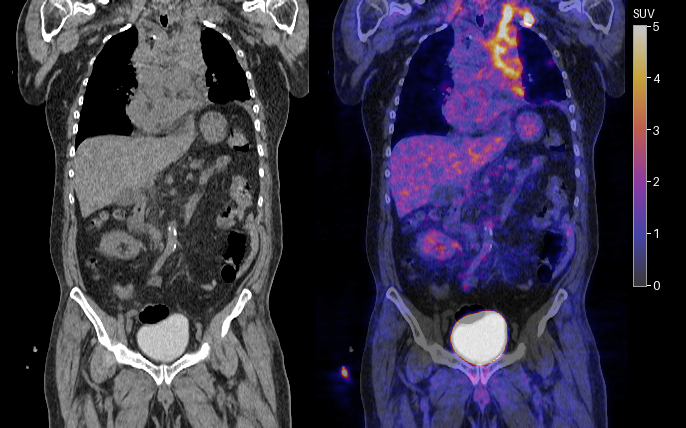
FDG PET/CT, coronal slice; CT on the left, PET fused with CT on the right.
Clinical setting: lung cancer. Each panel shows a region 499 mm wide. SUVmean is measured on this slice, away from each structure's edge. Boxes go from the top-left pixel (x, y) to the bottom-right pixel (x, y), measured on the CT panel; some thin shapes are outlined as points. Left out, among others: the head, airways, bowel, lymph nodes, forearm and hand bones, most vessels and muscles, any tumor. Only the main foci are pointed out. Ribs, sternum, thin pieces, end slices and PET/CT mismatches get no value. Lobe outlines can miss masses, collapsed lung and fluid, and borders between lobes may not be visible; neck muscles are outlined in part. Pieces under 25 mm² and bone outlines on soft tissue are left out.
The plane lies in the middle of the trunk.
Bladder, (154, 349) to (173, 361), peak above the display maximum of SUV 5. Gallbladder (115, 191) to (133, 205): mean SUV 0.8. Right kidney at (99, 231) to (138, 258). Liver (74, 130) to (194, 217): mean SUV 1.7. Lower lobe of the right lung (75, 116) to (131, 147) and (84, 90) to (106, 100): mean SUV 0.3. The middle lobe of the right lung is at (80, 77) to (125, 121), mean SUV 0.4. The upper lobe of the left lung is at (205, 28) to (248, 102), mean SUV 0.4. Upper lobe of the right lung (91, 28) to (136, 80): mean SUV 0.5. Pancreas (190, 160) to (203, 168): mean SUV 1.5. The stomach with its contents is at (199, 113) to (226, 144), mean SUV 1.6. Left lobe of the thyroid at (168, 15) to (173, 23). The heart muscle is at (191, 98) to (199, 110). Left atrium (157, 98) to (187, 123): mean SUV 1.6. Right atrium (126, 94) to (157, 130): mean SUV 1.5. Aorta, (165, 220) to (175, 252) and (146, 81) to (163, 98) and (152, 51) to (170, 65), mean SUV 1.5. The left external iliac artery is at (195, 323) to (201, 328). Right common iliac artery at (151, 253) to (167, 273). The right iliac artery is at (127, 310) to (135, 316). Left external iliac or femoral vein: (195, 329) to (201, 339). Right iliac vein: (126, 319) to (131, 333). IVC at (152, 225) to (159, 247) and (145, 131) to (152, 138). Pulmonary artery, (161, 68) to (187, 87), mean SUV 1.6. The right gluteus medius is at (63, 313) to (72, 329). Left gluteus minimus at (242, 304) to (248, 312). Right gluteus minimus, (72, 302) to (88, 335), mean SUV 0.4. The left iliopsoas muscle is at (204, 295) to (237, 376), mean SUV 0.2. Right iliopsoas muscle, (89, 300) to (123, 343) and (90, 364) to (107, 382), mean SUV 0.2. Left pelvic bone, outline (204, 344) (207, 344) (206, 356) (197, 359) (195, 363) (182, 367) (173, 375) (168, 384) (165, 380) (165, 366) (169, 366) (175, 360) (181, 359) (183, 355) (196, 355), mean SUV 1.1. The left iliac bone is at outline (243, 289) (248, 289) (249, 299) (245, 302) (242, 309) (235, 316) (230, 318) (230, 315) (238, 305) (238, 300) and (222, 319) to (228, 335), mean SUV 0.4. Right iliac bone, acetabulum and pubis outline (73, 287) (78, 287) (86, 303) (99, 319) (110, 347) (118, 344) (125, 345) (128, 351) (139, 353) (143, 359) (148, 360) (155, 366) (160, 366) (163, 378) (159, 384) (145, 369) (118, 361) (112, 349) (108, 348) (106, 344) (100, 343) (93, 323) (83, 311) (79, 302) (70, 296): mean SUV 0.5. Right clavicle at (94, 0) to (107, 3). Left humerus, (266, 0) to (297, 33), mean SUV 0.4. Right humerus (41, 0) to (72, 40): mean SUV 0.6. The left scapula is at (243, 0) to (264, 12), mean SUV 0.8. Right scapula (73, 0) to (93, 14): mean SUV 0.9. The right ribs are at (120, 24) to (130, 31) and (103, 36) to (109, 42) and (90, 58) to (95, 65) and (83, 79) to (87, 85) and (79, 98) to (82, 104) and (74, 111) to (78, 117) and (73, 124) to (76, 132) and (70, 146) to (73, 157) and (69, 169) to (72, 175) and (69, 193) to (72, 202). The left ribs are at (204, 21) to (213, 27) and (223, 34) to (229, 38) and (237, 51) to (242, 55) and (246, 71) to (249, 78) and (249, 90) to (253, 97) and (253, 105) to (257, 112) and (255, 120) to (259, 130) and (258, 145) to (262, 155) and (260, 169) to (262, 175) and (258, 197) to (262, 205).
Increased uptake in or close to the bladder lies at (136, 312) to (190, 365); peak above the display maximum of SUV 5.
An area of increased uptake lies in the chest, left of the midline, covering (166, 2) to (218, 95); peak above the display maximum of SUV 5. A focus of increased uptake lies in or next to an elbow, forearm or hand, at (26, 370) to (30, 376); peak above the display maximum of SUV 5.
There is increased uptake at (134, 315) to (150, 344) (peak above the display maximum of SUV 5).